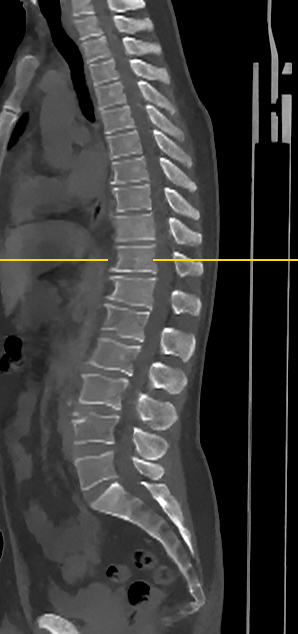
Sagittal CT along the spine; the yellow line, broken over the vertebra, marks the level of the next picture.
The slice is at T11.
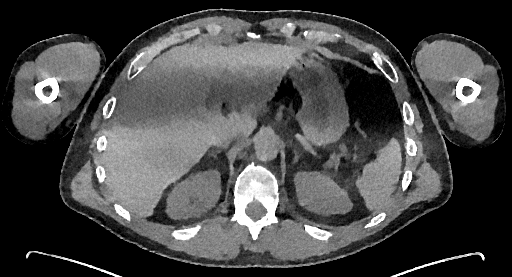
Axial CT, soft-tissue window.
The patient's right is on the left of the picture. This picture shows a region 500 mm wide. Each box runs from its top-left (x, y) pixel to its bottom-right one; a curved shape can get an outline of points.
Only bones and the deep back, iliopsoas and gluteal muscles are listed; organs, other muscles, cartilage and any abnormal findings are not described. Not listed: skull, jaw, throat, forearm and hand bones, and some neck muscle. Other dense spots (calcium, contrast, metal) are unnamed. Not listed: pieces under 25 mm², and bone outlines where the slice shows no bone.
On this slice:
- T11 vertebra: (233, 164) to (278, 243)
- Left 6th rib: (374, 53) to (397, 81)
- Left 7th rib: (403, 102) to (413, 124)
- Left 8th rib: (408, 139) to (416, 155)
- Left 9th rib: (401, 171) to (411, 190)
- Left 10th rib: (365, 213) to (384, 227)
- Left 11th rib: (304, 225) to (332, 239)
- Right 6th rib: (127, 54) to (140, 78)
- Right 7th rib: (103, 97) to (114, 118)
- Right 8th rib: (97, 136) to (105, 150)
- Right 9th rib: (97, 167) to (103, 181)
- Right 10th rib: (115, 205) to (130, 219)
- Right 11th rib: (172, 227) to (199, 239)
- Left humerus: (456, 78) to (481, 103)
- Right humerus: (34, 76) to (57, 103)
- Left deep back muscles: (260, 225) to (323, 256)
- Right deep back muscles: (189, 225) to (248, 255)